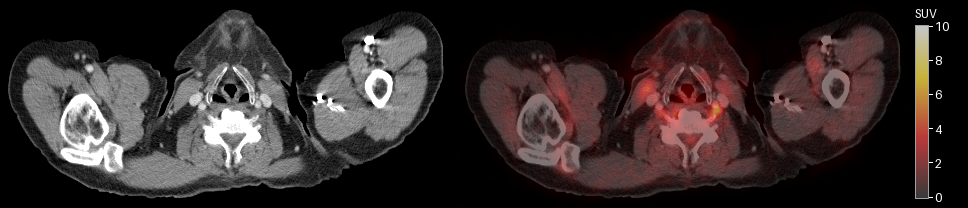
18F-FDG PET/CT, axial view; CT on the left, PET fused with CT on the right.
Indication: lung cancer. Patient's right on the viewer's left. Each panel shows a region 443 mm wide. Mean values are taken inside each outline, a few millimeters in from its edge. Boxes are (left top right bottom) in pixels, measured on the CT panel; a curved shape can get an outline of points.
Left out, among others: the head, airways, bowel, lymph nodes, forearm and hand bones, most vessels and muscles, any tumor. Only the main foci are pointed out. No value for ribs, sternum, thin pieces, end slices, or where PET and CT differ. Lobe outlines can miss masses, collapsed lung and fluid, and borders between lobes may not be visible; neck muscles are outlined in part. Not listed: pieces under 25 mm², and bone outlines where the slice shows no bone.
Middle of the neck.
Outlined structures:
Left deep back muscles (part): (243 147 255 163)
Right deep back muscles (part): (199 150 218 166)
Right clavicle: (104 142 123 171); SUVmean about 0.8
Left humerus: (365 69 391 108); SUVmean about 0.6
Right humerus: (60 93 108 151); SUVmean about 0.5
Right scapula: (61 143 105 165); SUVmean about 0.6
Cervical vertebra: (203 110 259 166); SUVmean about 1.7
Focal uptake in the middle of the neck, left of the midline, next to the spine, at (253 104 264 118): peak SUV 5.7 in this picture. Focal uptake in the middle of the neck, right of the midline, next to the spine, at (216 110 221 117): peak SUV 4.7 in this picture. A focus of increased uptake lies in the middle of the neck, far right of the midline, at (185 83 193 93); peak SUV 4.4 in this picture. There is a focus of increased uptake in the middle of the neck, right of the midline, beside the spine (peak SUV 4.1 in this picture), at (202 110 208 116). At the edge of a vertebra, degenerative change or muscle can take up FDG; infection, inflammation or a tumor can look the same.